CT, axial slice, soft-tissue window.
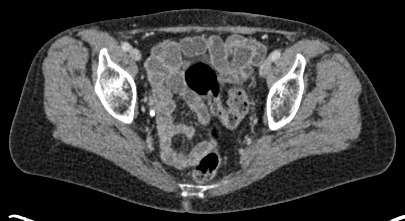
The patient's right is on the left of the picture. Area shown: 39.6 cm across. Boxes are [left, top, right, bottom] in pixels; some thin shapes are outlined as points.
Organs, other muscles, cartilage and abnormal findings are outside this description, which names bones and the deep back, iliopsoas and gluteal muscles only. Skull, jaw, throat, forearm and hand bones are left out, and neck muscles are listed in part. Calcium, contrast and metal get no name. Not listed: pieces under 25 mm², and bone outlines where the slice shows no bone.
Pelvic level.
On this slice:
Left ilium: [266, 56, 305, 128]
Right ilium and acetabulum: [95, 49, 136, 122]
Coccyx or lowest sacrum: [180, 185, 213, 196]
Left gluteus maximus: outline 354,126 350,141 342,148 292,159 251,184 237,182 246,166 283,139 302,132
Right gluteus maximus: outline 48,105 66,116 80,117 110,129 128,140 164,174 168,187 158,187 138,178 105,156 58,136 49,119
Left gluteus medius: [294, 65, 356, 130]
Right gluteus medius: [44, 49, 83, 116]
Left gluteus minimus: outline 320,60 330,65 327,88 310,113 292,124 311,88 315,63
Right gluteus minimus: [71, 49, 103, 111]
Left iliopsoas: [268, 40, 317, 81]
Right iliopsoas: [89, 32, 133, 71]